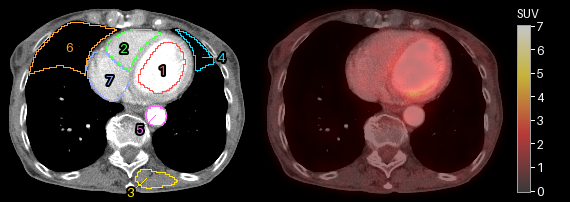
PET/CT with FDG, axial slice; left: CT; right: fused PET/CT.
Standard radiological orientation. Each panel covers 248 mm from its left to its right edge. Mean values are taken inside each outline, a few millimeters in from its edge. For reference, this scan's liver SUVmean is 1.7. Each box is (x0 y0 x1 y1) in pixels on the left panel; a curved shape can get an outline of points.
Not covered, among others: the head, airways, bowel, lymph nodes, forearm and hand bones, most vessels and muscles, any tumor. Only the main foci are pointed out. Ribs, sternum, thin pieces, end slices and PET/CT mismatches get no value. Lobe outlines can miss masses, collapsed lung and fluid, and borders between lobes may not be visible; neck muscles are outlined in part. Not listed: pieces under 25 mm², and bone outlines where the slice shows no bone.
The slice passes through the chest.
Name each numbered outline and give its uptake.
1: left ventricle, SUVmean 2.0, above the liver
2: right ventricle, SUVmean 1.5, similar to the liver
3: left deep back muscles, SUVmean 0.8
4: left upper lobe
5: aorta, SUVmean 1.7, similar to the liver
6: right middle lobe, SUVmean 0.2, well below the liver
7: right atrium, SUVmean 1.5, similar to the liver
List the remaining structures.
Left lower lobe: (153 63 226 171); SUVmean 0.4, well below the liver
Right lower lobe: (26 66 122 170); SUVmean 0.4, well below the liver
Myocardium: outline 161,34 180,37 192,54 191,79 179,95 171,99 158,99 155,94 169,91 183,75 186,59 176,42 160,42 139,69 137,82 132,76 132,65 141,49; SUVmean 2.0, above the liver
Left atrium: (137 83 152 95)
Right deep back muscles: (83 168 123 187); SUVmean 0.7
Sternum: (118 17 131 26)
Vertebrae (parts of three levels): (107 114 148 147) and (110 151 122 159) and (138 151 146 158) and (110 157 146 176) and (126 183 132 188); SUVmean 1.1
Right ribs: (33 34 49 50) and (20 72 28 90) and (21 105 26 125) and (23 132 29 150) and (36 163 49 176) and (62 171 79 179)
Left ribs: (203 43 216 56) and (221 66 228 78) and (224 88 231 102) and (226 116 229 130) and (214 152 225 170) and (181 174 196 179)